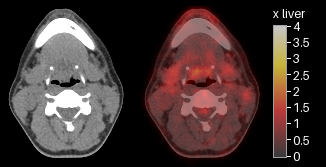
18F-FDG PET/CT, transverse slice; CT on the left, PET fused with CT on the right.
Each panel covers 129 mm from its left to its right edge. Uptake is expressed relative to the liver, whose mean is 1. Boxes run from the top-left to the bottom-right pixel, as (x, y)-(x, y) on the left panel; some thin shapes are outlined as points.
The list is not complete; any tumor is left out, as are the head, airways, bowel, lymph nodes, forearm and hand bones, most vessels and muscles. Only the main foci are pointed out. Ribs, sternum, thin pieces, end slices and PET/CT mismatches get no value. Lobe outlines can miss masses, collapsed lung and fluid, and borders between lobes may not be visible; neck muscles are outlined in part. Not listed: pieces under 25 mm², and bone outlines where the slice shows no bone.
Level of the middle cervical spine.
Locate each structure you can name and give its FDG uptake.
Cervical vertebrae (parts of two levels): (45, 91)-(90, 114) and (67, 121)-(74, 130); about 0.9 x liver
There is a focus of increased uptake at the level of the middle of the neck, near the midline, in front of the spine (up to 2.0 x liver), at (55, 68)-(74, 77). A focus of increased uptake lies at the level of the middle of the neck, right of the midline, in front of the spine, at (31, 80)-(36, 84); up to 1.6 x liver. There is a focus of increased uptake at the level of the middle of the neck, right of the midline, in front of the spine (up to 1.5 x liver), at (35, 67)-(40, 76).